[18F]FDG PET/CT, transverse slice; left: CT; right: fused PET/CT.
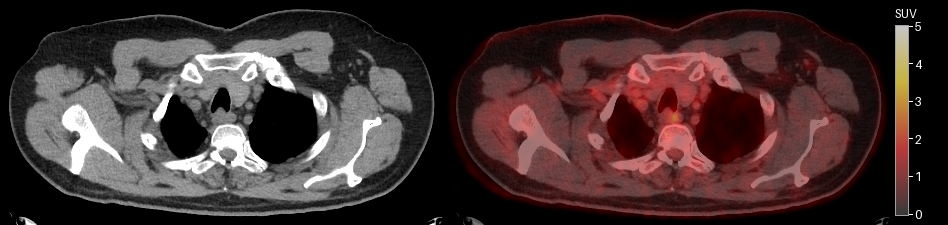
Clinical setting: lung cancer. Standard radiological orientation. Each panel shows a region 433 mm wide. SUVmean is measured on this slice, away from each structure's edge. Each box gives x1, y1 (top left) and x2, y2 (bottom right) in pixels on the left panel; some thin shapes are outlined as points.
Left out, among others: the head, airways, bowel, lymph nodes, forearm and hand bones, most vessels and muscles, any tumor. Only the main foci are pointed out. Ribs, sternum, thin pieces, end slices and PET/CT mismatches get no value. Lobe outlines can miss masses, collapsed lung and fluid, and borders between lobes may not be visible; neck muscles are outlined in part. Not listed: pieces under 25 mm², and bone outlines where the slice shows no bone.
The slice passes through the thoracic inlet.
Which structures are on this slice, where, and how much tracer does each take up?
| Structure | Location | Uptake |
|---|---|---|
| left upper lobe | x1=249 y1=85 x2=315 y2=163 | SUVmean 0.6 |
| right upper lobe | x1=161 y1=96 x2=205 y2=156 | SUVmean 0.6 |
| left thyroid lobe | x1=223 y1=76 x2=249 y2=106 | SUVmean 1.4 |
| right thyroid lobe | x1=198 y1=77 x2=222 y2=100 | - |
| left deep back muscles | x1=231 y1=168 x2=264 y2=191 | SUVmean 0.9 |
| right deep back muscles | x1=191 y1=166 x2=222 y2=188 | SUVmean 0.8 |
| left clavicle | x1=242 y1=63 x2=258 y2=80 | - |
| right clavicle | x1=178 y1=62 x2=201 y2=82 | SUVmean 1.4 |
| left scapula | outline 376,118 380,119 380,123 367,131 363,149 353,165 354,173 360,177 357,183 350,185 341,173 305,184 314,176 326,175 344,166 361,145 363,122 | - |
| right scapula | outline 73,105 85,109 97,132 119,158 93,147 85,154 79,172 70,169 70,152 80,136 65,127 63,114 | SUVmean 0.9 |
| sternum | x1=195 y1=53 x2=252 y2=70 | - |
| vertebrae (parts of two levels) | x1=212 y1=125 x2=244 y2=147 and x1=232 y1=147 x2=261 y2=173 and x1=211 y1=151 x2=223 y2=163 and x1=192 y1=161 x2=212 y2=172 | SUVmean 1.6 |
| right ribs | x1=154 y1=96 x2=169 y2=121 and x1=142 y1=135 x2=155 y2=149 and x1=165 y1=153 x2=208 y2=169 | - |
| left ribs | x1=264 y1=59 x2=294 y2=93 and x1=313 y1=96 x2=326 y2=116 and x1=305 y1=133 x2=328 y2=160 and x1=244 y1=142 x2=265 y2=166 | - |